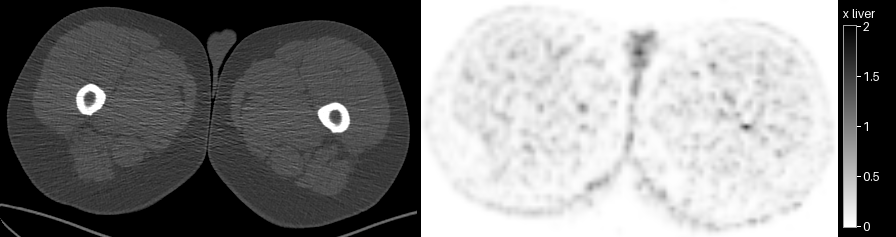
FDG PET/CT, transverse slice (bone window); CT on the left, PET in inverted gray scale on the right.
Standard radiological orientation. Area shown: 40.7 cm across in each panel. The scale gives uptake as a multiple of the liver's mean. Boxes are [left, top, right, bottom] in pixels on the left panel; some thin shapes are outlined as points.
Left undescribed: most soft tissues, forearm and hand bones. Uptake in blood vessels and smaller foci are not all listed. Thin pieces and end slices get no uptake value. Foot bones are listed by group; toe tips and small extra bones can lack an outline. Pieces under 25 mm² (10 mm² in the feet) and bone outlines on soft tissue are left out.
Thighs.
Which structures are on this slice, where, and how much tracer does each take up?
On this slice:
- Left gluteus maximus: [309, 149, 345, 188]; mean uptake 0.2 times the liver's
- Right gluteus maximus: [76, 140, 105, 171]; mean uptake 0.2 times the liver's
- Left femur: [317, 101, 350, 133]; mean uptake 0.2 times the liver's
- Right femur: [75, 83, 106, 115]; mean uptake 0.2 times the liver's
A focus of increased uptake lies between the thighs, at [212, 35, 230, 66]; peak uptake 1.4 times the liver's mean.